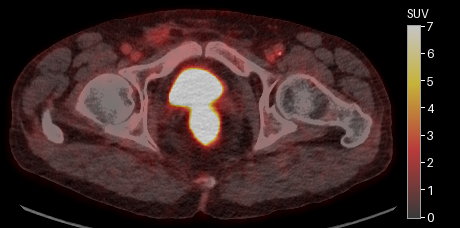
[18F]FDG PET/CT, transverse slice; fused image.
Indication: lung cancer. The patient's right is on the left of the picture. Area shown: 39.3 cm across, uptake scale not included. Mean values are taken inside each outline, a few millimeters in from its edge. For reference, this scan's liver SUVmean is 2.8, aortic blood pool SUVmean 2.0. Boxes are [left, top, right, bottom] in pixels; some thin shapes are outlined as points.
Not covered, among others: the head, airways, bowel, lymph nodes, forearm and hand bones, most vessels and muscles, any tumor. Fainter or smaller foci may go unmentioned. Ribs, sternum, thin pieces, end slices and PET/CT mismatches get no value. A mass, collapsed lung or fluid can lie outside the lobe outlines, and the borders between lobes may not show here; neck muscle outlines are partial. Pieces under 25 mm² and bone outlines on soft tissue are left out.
Pelvic level.
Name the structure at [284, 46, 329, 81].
Left iliopsoas, SUVmean 0.7.
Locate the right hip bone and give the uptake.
Outline 186,42 197,44 200,53 182,60 146,88 146,129 156,150 108,133 105,127 127,118 139,99 136,88 125,82 119,71 152,63; SUVmean 0.8.
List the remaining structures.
Right femoral vein: [130, 50, 140, 60]
Left acetabulum, ischium and pubic bone: outline 211,42 224,44 275,77 268,103 291,118 295,124 292,132 254,150 261,125 262,81 255,72 239,75 207,56 206,47; SUVmean 0.8
Right gluteus maximus: [34, 139, 181, 201]; SUVmean 0.5
Right gluteus medius: [23, 82, 48, 128]; SUVmean 0.5
Right iliopsoas: [85, 43, 116, 64]; SUVmean 0.6
Right femoral artery: [121, 44, 130, 53]
Coccyx or lowest sacrum: [197, 177, 214, 186]
Left femoral vein: [264, 49, 275, 61]
Urinary bladder: [169, 64, 226, 102]; peak above SUV 7, the top of the scale
Left femoral artery: [274, 43, 284, 54]
Left femur: [276, 73, 371, 147]; SUVmean 0.3
Left gluteus maximus: [224, 149, 369, 202]; SUVmean 0.5
Right femur: [75, 73, 134, 126] and [42, 111, 62, 142]; SUVmean 0.3
Increased uptake in or close to the urinary bladder lies at [169, 68, 222, 144]; peak above SUV 7, the top of the scale.